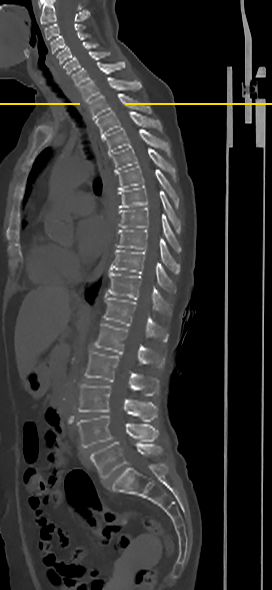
Sagittal CT along the spine; the yellow line, broken over the vertebra, marks the level of the next picture.
The line crosses the T2 vertebral body.
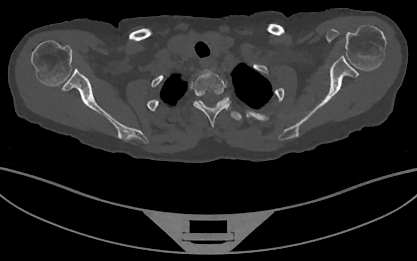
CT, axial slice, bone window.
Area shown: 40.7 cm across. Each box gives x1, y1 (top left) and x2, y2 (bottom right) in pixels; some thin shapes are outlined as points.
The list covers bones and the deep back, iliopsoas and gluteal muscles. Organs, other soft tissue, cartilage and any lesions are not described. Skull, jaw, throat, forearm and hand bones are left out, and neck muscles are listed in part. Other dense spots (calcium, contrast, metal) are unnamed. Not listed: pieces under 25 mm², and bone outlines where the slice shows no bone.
| Structure | Location |
|---|---|
| T2 vertebra | x1=194 y1=73 x2=224 y2=95 and outline 194,102 199,105 203,103 205,107 211,110 216,109 217,103 222,105 227,103 229,106 215,117 213,129 208,117 193,106 |
| part of T3 | x1=230 y1=110 x2=241 y2=121 and x1=221 y1=100 x2=229 y2=104 |
| left 1st rib | x1=253 y1=65 x2=268 y2=73 |
| left 2nd rib | x1=275 y1=88 x2=283 y2=100 |
| left 3rd rib | x1=244 y1=111 x2=269 y2=120 |
| right 1st rib | x1=152 y1=75 x2=162 y2=87 |
| right 2nd rib | x1=147 y1=100 x2=157 y2=110 |
| left clavicle | x1=265 y1=24 x2=284 y2=33 |
| right clavicle | x1=130 y1=27 x2=155 y2=39 |
| left humerus | x1=345 y1=24 x2=385 y2=70 |
| right humerus | x1=32 y1=39 x2=72 y2=86 |
| left scapula | outline 343,54 359,75 346,76 339,92 299,128 296,136 280,138 280,134 307,116 327,96 330,67 and x1=328 y1=30 x2=338 y2=38 |
| right scapula | outline 73,68 91,82 98,106 124,125 140,130 146,141 121,138 115,126 104,116 85,106 77,90 62,90 61,85 |
| left deep back muscles | x1=216 y1=114 x2=239 y2=133 |
| right deep back muscles | x1=180 y1=111 x2=208 y2=134 |